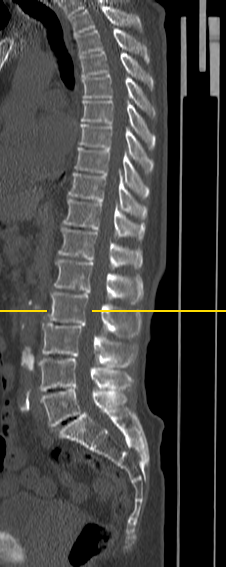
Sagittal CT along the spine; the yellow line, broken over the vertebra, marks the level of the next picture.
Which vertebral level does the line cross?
The line crosses the L2 vertebral body.
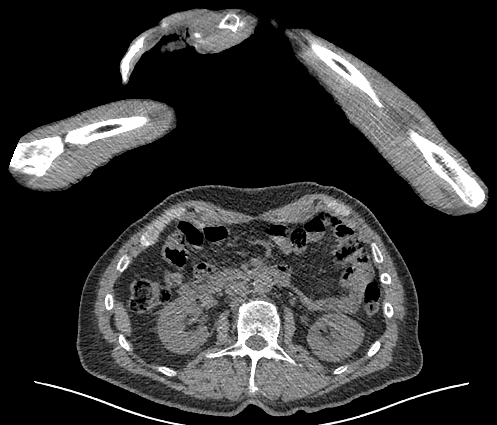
Transverse CT slice, soft-tissue window.
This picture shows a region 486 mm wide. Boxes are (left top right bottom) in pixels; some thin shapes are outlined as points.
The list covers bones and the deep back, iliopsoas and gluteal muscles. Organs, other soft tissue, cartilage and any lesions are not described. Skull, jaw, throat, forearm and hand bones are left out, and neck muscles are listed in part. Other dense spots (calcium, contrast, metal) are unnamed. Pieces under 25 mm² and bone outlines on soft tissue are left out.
| Structure | Location |
|---|---|
| L2 vertebra | outline 256,300 275,306 279,319 275,342 292,361 260,356 253,371 256,388 251,391 253,360 249,355 225,353 210,356 236,344 239,339 239,306 |
| left 8th rib | (371 243 381 261) |
| left 9th rib | (381 272 389 282) |
| left 10th rib | (385 303 392 316) |
| left 11th rib | (368 342 380 355) |
| left 12th rib | (334 366 346 373) |
| right 9th rib | (117 255 129 270) |
| right 10th rib | (105 294 112 308) |
| right 11th rib | (119 336 129 348) |
| right 12th rib | (159 368 175 375) |
| right humerus | (24 168 35 173) |
| left deep back muscles | (259 362 323 398) |
| right deep back muscles | (184 359 249 396) |
| left psoas | (284 311 292 342) |
| right psoas | (216 314 229 342) |